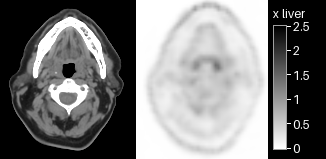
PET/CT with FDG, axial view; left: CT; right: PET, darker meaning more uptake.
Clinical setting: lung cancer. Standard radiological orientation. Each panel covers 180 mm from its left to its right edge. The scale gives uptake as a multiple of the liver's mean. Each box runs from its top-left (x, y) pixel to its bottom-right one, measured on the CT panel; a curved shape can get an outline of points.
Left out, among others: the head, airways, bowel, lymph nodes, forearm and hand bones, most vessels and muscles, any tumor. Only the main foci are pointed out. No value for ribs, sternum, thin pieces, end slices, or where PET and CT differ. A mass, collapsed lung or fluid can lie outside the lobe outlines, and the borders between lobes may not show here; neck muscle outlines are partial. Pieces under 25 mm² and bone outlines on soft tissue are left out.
Level of the upper cervical spine.
On this slice:
Cervical vertebra: outline (66, 79) (71, 79) (81, 91) (85, 89) (83, 85) (88, 88) (84, 98) (68, 113) (52, 97) (49, 90) (52, 84) (53, 89) (56, 90); mean uptake 0.5 times the liver's